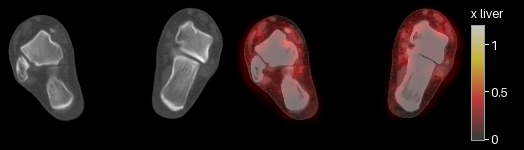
[18F]FDG PET/CT, axial slice (bone window); CT on the left, PET fused with CT on the right.
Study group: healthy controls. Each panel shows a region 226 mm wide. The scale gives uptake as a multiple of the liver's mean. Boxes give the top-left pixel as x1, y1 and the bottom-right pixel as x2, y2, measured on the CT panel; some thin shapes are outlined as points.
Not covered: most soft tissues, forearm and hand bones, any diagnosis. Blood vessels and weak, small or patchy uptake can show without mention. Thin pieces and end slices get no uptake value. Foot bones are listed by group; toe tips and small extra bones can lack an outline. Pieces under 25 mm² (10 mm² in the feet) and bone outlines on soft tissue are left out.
The slice passes through the ankles or feet.
Anatomy and uptake:
Right fibula: x1=16 y1=55 x2=32 y2=80; mean uptake 0.1 times the liver's
Right tibia: x1=49 y1=28 x2=55 y2=34
Left tarsal bones: x1=160 y1=21 x2=212 y2=110; mean uptake 0.1 times the liver's
Right tarsal bones: x1=21 y1=29 x2=73 y2=110; mean uptake 0.1 times the liver's